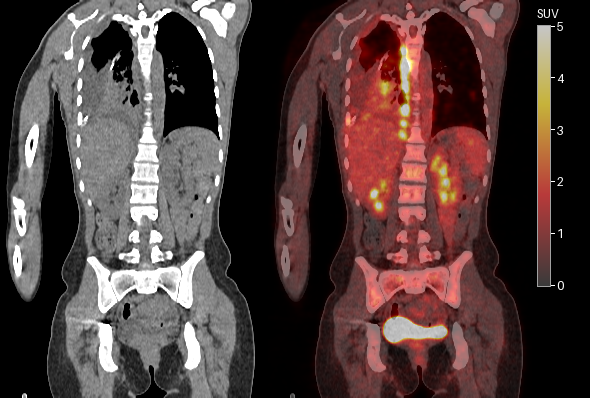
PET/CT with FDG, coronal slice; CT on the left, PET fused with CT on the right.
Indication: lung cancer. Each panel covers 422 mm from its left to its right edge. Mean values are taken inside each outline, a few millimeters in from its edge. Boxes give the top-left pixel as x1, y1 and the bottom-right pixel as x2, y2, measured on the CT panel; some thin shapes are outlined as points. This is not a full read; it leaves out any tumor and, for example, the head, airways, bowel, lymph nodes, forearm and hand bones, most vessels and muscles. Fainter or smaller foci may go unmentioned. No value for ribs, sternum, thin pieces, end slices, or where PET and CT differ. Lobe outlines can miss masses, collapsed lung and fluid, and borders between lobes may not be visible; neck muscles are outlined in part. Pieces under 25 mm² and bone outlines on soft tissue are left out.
The plane lies in the middle of the trunk.
Urinary bladder: x1=125 y1=329 x2=140 y2=339. The left kidney is at x1=169 y1=188 x2=184 y2=204 and x1=166 y1=148 x2=177 y2=162, SUVmean 2.8, above the liver. Right kidney, x1=96 y1=171 x2=127 y2=217, SUVmean 2.7, above the liver. The liver is at x1=80 y1=120 x2=132 y2=202, SUVmean 1.7. Left lower lobe x1=157 y1=47 x2=217 y2=136: SUVmean 0.5, well below the liver. Right lower lobe at x1=112 y1=54 x2=132 y2=91 and x1=130 y1=88 x2=137 y2=104. Right middle lobe: x1=122 y1=98 x2=125 y2=104. Left upper lobe x1=157 y1=13 x2=211 y2=70: SUVmean 0.3, well below the liver. Right upper lobe, x1=90 y1=23 x2=132 y2=70, SUVmean 0.8, below the liver. Pancreas at x1=185 y1=152 x2=192 y2=159. The spleen is at x1=189 y1=128 x2=217 y2=170, SUVmean 1.6, similar to the liver. The stomach is at x1=169 y1=128 x2=191 y2=144, SUVmean 0.8, below the liver. Aorta, x1=152 y1=53 x2=165 y2=138, SUVmean 1.3, below the liver. Left deep back muscles, x1=143 y1=0 x2=158 y2=14, SUVmean 0.6. Right deep back muscles x1=121 y1=0 x2=137 y2=18: SUVmean 0.6. Left gluteus maximus x1=213 y1=293 x2=233 y2=339 and x1=209 y1=355 x2=227 y2=393: SUVmean 0.5. Right gluteus maximus x1=65 y1=297 x2=81 y2=352 and x1=79 y1=364 x2=99 y2=397: SUVmean 0.5. Left gluteus medius, x1=193 y1=261 x2=215 y2=318, SUVmean 0.6. The right gluteus medius is at x1=77 y1=265 x2=97 y2=318, SUVmean 0.5. Left psoas x1=159 y1=176 x2=173 y2=243: SUVmean 0.5. Right psoas, x1=115 y1=186 x2=129 y2=249, SUVmean 0.6. Left ilium, x1=177 y1=252 x2=203 y2=307, SUVmean 1.5. The left hip bone is at x1=184 y1=323 x2=199 y2=369, SUVmean 0.8. Right ilium, x1=87 y1=257 x2=115 y2=313, SUVmean 1.6. Right hip bone, x1=99 y1=323 x2=115 y2=371, SUVmean 0.9. Sacrum x1=110 y1=267 x2=180 y2=299: SUVmean 1.6. The left clavicle is at x1=192 y1=0 x2=214 y2=10, SUVmean 0.6. The left humerus is at x1=221 y1=2 x2=234 y2=20. Right humerus, x1=25 y1=124 x2=37 y2=168 and x1=13 y1=197 x2=23 y2=207, SUVmean 0.3. Left scapula x1=200 y1=6 x2=226 y2=37: SUVmean 0.9. The right scapula is at outline 94,11 97,12 93,18 85,20 76,28 72,36 72,57 66,59 65,53 70,48 71,34 74,31 74,24 69,20 68,15 72,13 75,19 81,21 89,17. Vertebrae (parts of 14 levels), x1=138 y1=4 x2=142 y2=8 and x1=138 y1=11 x2=145 y2=18 and x1=124 y1=11 x2=160 y2=27 and x1=134 y1=26 x2=154 y2=44 and x1=137 y1=45 x2=152 y2=57 and x1=139 y1=58 x2=150 y2=70 and x1=144 y1=71 x2=148 y2=76 and x1=140 y1=128 x2=154 y2=142 and x1=135 y1=145 x2=157 y2=160 and x1=132 y1=163 x2=158 y2=181 and x1=130 y1=184 x2=157 y2=202 and x1=130 y1=207 x2=157 y2=222 and x1=128 y1=231 x2=137 y2=241 and x1=151 y1=231 x2=162 y2=241 and x1=151 y1=246 x2=171 y2=260 and x1=119 y1=250 x2=137 y2=262, SUVmean 1.8. Right ribs at x1=113 y1=15 x2=123 y2=20 and x1=130 y1=28 x2=134 y2=35 and x1=82 y1=38 x2=88 y2=48 and x1=79 y1=60 x2=82 y2=70 and x1=77 y1=79 x2=80 y2=89 and x1=77 y1=96 x2=80 y2=106 and x1=77 y1=113 x2=81 y2=125 and x1=77 y1=135 x2=78 y2=145 and x1=77 y1=158 x2=78 y2=168 and x1=79 y1=180 x2=82 y2=190 and x1=88 y1=199 x2=90 y2=204. The left ribs are at x1=161 y1=9 x2=170 y2=16 and x1=154 y1=24 x2=157 y2=33 and x1=198 y1=26 x2=204 y2=38 and x1=208 y1=49 x2=212 y2=61 and x1=213 y1=71 x2=215 y2=80 and x1=215 y1=88 x2=217 y2=97 and x1=216 y1=105 x2=218 y2=117 and x1=218 y1=126 x2=221 y2=138 and x1=219 y1=150 x2=221 y2=160 and x1=216 y1=176 x2=218 y2=185 and x1=207 y1=197 x2=209 y2=202.
Increased uptake in or close to the urinary bladder lies at x1=115 y1=317 x2=167 y2=341; peak above SUV 5, the top of the scale. On PET there is increased uptake at x1=172 y1=167 x2=176 y2=174, x1=173 y1=193 x2=178 y2=200 and x1=174 y1=178 x2=180 y2=185, in or next to the left kidney (brightest of these: peak above SUV 5, the top of the scale). Increased uptake in or close to the right kidney lies at x1=102 y1=190 x2=109 y2=198 and x1=107 y1=203 x2=112 y2=207; highest among them: peak above SUV 5, the top of the scale.
Increased uptake in the chest, right of the midline, next to the right lower lobe and the spine covers x1=130 y1=43 x2=142 y2=115 (peak above SUV 5, the top of the scale). There is a focus of increased uptake in the lower chest or upper abdomen, right of the midline (peak above SUV 5, the top of the scale), at x1=132 y1=120 x2=137 y2=125. There is a focus of increased uptake in the chest, right of the midline, next to the right lower lobe (peak SUV 4.2 in this picture), at x1=110 y1=81 x2=122 y2=95. Focal uptake in the chest, right of the midline, at x1=113 y1=103 x2=117 y2=106: peak SUV 2.5 in this picture.
There is increased uptake at x1=167 y1=327 x2=178 y2=337 and x1=131 y1=131 x2=136 y2=138 (brightest of these: peak above SUV 5, the top of the scale).